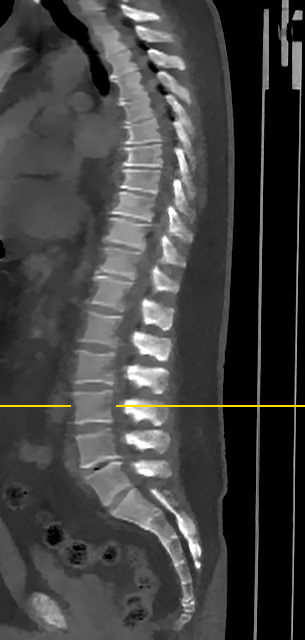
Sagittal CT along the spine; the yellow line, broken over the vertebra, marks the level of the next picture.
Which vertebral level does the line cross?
The line crosses the L3 vertebral body.
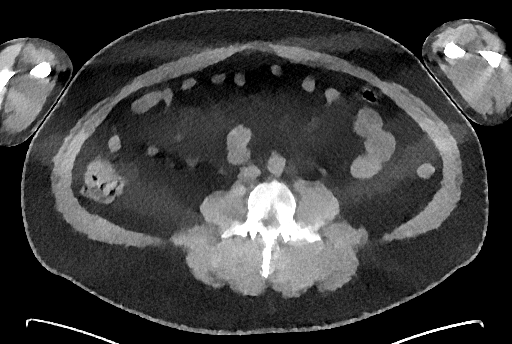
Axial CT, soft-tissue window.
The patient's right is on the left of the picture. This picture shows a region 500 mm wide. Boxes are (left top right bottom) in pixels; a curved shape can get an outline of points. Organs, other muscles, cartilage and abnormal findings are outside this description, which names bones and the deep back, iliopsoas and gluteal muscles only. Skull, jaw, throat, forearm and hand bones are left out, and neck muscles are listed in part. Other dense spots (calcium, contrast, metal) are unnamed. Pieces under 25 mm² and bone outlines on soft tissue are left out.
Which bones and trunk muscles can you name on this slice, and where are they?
Labeled structures:
- L3 vertebra: outline 273,182 284,185 291,193 294,201 292,221 301,230 315,233 320,238 310,241 288,235 284,240 279,235 272,241 268,276 264,276 265,242 260,233 256,233 254,238 249,230 225,238 221,234 243,225 249,217 252,191 258,185
- Left deep back muscles: (274 237 353 292)
- Right deep back muscles: (191 237 260 292)
- Left psoas: (297 183 336 225)
- Right psoas: (203 188 243 224)